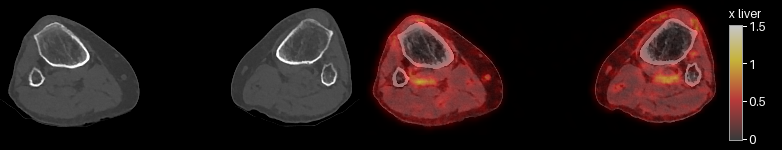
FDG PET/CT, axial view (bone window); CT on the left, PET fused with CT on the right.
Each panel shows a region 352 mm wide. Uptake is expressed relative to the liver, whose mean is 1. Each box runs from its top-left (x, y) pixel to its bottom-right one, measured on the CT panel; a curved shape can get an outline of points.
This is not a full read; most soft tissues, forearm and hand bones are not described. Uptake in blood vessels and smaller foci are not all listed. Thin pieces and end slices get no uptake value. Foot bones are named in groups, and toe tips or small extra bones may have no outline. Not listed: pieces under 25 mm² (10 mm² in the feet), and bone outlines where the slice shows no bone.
The slice passes through the lower legs.
The left fibula is at (321, 64) to (337, 86), about 0.1 x liver. The right fibula is at (29, 68) to (44, 86). Left tibia, (277, 18) to (333, 64), about 0.1 x liver. Right tibia, (34, 21) to (90, 69), about 0.1 x liver.